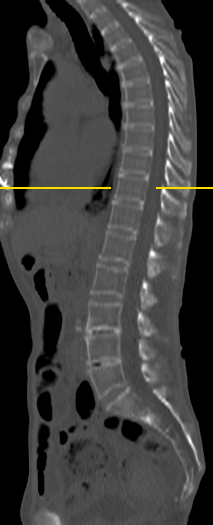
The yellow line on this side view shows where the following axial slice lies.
The line runs through the body of T11.
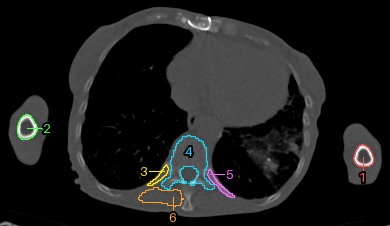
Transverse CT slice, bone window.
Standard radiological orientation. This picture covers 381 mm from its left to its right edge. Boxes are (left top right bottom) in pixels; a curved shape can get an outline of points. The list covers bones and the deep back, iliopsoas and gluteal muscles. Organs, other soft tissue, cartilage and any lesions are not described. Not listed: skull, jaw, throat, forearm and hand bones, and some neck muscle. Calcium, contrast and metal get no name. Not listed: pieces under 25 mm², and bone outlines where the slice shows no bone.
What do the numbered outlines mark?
1: left humerus
2: right humerus
3: right rib 11
4: T11
5: left rib 11
6: right paraspinal muscles
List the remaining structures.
Part of T10: (182 192 192 209)
Left rib 5: (288 64 298 83)
Left rib 6: (305 95 311 106)
Left rib 7: (304 112 309 125)
Left rib 8: (304 130 309 145)
Left rib 9: (296 158 303 174)
Left rib 10: (262 192 280 205)
Right rib 5: (99 41 115 60)
Right rib 6: (85 76 92 89)
Right rib 7: (79 101 86 112)
Right rib 8: (76 123 81 135)
Right rib 9: (78 152 84 166)
Right rib 10: (96 183 120 196)
Sternum: (199 24 211 30)
Left paraspinal muscles: (193 190 238 211)